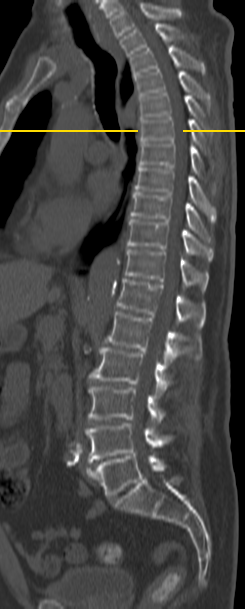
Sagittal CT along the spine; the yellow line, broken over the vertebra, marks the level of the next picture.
Level: T6.
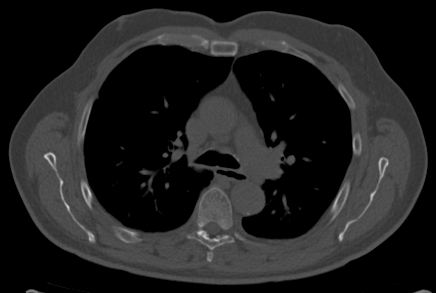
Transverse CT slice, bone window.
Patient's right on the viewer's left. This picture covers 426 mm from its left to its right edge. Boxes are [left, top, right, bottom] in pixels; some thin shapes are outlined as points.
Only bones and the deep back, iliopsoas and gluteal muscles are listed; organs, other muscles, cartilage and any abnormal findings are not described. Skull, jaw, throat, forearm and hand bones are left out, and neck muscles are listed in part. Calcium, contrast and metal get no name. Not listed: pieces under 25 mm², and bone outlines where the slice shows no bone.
Labeled structures:
- Part of T5: [208, 252, 211, 260]
- T6 vertebra: [185, 187, 233, 248]
- Left 3rd rib: [282, 41, 313, 63]
- Left 4th rib: [339, 84, 354, 108]
- Left 5th rib: [352, 134, 361, 156]
- Left 6th rib: [329, 183, 348, 222]
- Left 7th rib: [234, 231, 252, 244]
- Right 4th rib: [77, 101, 90, 145]
- Right 5th rib: [81, 181, 91, 208]
- Right 6th rib: [115, 228, 140, 242]
- Sternum: [210, 40, 237, 55]
- Left scapula: outline 381,157 385,157 388,164 373,198 360,217 348,226 340,240 339,235 346,223 363,211 370,194 376,187 379,178 378,161
- Right scapula: outline 47,152 53,153 56,158 56,169 62,180 65,201 74,217 92,234 93,241 89,240 86,232 67,210 60,195 59,181 55,171 44,157
- Left deep back muscles: [215, 246, 257, 267]
- Right deep back muscles: [162, 241, 204, 262]